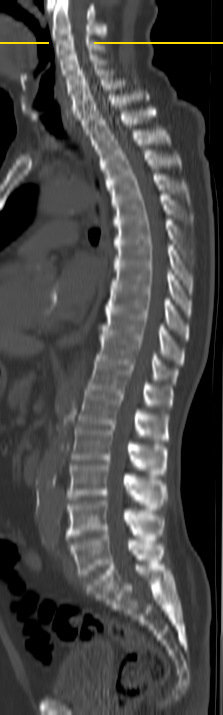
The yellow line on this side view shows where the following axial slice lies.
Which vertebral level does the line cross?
The line runs through the body of C3.
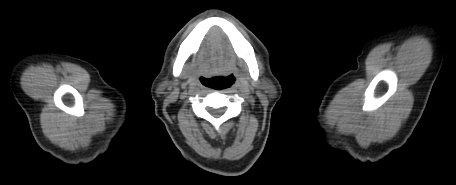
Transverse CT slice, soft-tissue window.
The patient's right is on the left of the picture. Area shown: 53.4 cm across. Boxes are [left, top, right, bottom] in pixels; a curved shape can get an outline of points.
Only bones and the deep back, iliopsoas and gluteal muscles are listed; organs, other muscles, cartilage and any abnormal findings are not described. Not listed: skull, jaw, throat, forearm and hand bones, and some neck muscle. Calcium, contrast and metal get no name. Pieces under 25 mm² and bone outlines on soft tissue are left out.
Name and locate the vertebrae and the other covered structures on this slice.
Labeled structures:
- C3 vertebra: [189, 93, 243, 129]
- Left humerus: [364, 70, 397, 110]
- Right humerus: [54, 85, 83, 116]